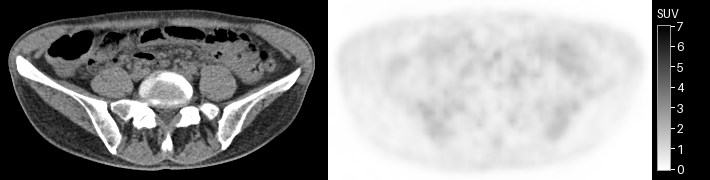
FDG PET/CT, transverse slice; CT on the left, PET in inverted gray scale on the right.
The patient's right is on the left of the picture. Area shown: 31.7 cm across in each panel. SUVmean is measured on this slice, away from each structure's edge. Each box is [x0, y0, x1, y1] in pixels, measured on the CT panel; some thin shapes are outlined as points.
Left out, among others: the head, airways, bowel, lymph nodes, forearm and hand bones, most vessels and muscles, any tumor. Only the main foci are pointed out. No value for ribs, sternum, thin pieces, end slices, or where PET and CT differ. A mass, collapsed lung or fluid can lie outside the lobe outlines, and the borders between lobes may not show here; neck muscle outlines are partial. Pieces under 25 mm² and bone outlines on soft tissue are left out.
Pelvis.
On this slice:
Left iliac artery: [187, 64, 197, 74]
Right iliac artery: [135, 61, 141, 67]
Left iliac vein: [178, 68, 192, 80]
Right iliac vein: [132, 68, 144, 80]
Left deep back muscles: [175, 130, 215, 161]; SUVmean 0.5
Right deep back muscles: [121, 130, 161, 163]; SUVmean 0.5
Left gluteus medius: [245, 99, 269, 123]
Right gluteus medius: outline 31,82 52,88 77,102 89,118 92,131 87,131 39,97; SUVmean 0.5
Left psoas: [199, 65, 234, 97]; SUVmean 0.8
Right psoas: [91, 65, 131, 95]; SUVmean 0.8
Right iliacus: [59, 81, 92, 95]
Left ilium: outline 298,68 300,72 291,86 261,98 247,110 237,134 222,149 216,133 224,108 254,95; SUVmean 1.4
Right ilium: outline 19,55 56,84 106,104 107,114 120,133 114,154 102,140 87,110 75,98 18,71 16,56; SUVmean 1.3
Sacrum: [110, 98, 181, 121] and [181, 102, 218, 118]; SUVmean 1.2
Vertebra: [162, 73, 192, 97] and [179, 116, 195, 126] and [139, 119, 154, 127] and [167, 138, 171, 148]